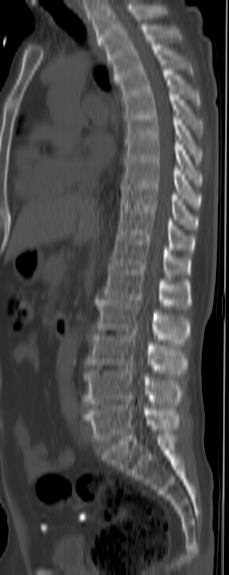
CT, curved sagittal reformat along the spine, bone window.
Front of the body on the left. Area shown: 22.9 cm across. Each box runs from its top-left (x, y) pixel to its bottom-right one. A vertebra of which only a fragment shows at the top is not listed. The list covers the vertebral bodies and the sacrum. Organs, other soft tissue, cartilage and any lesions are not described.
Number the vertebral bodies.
Vertebral bodies, top to bottom:
- T1: (85, 0) to (107, 14) (cut by the top edge)
- T2: (94, 13) to (119, 35)
- T3: (105, 33) to (131, 55)
- T4: (113, 53) to (141, 74)
- T5: (120, 73) to (148, 94)
- T6: (126, 93) to (155, 114)
- T7: (128, 115) to (158, 134)
- T8: (128, 135) to (159, 159)
- T9: (125, 160) to (159, 184)
- T10: (122, 185) to (156, 209)
- T11: (119, 210) to (154, 234)
- T12: (114, 240) to (148, 264)
- L1: (106, 270) to (143, 299)
- L2: (99, 300) to (136, 329)
- L3: (94, 335) to (133, 364)
- L4: (88, 375) to (131, 399)
- L5: (92, 405) to (132, 439)
- Sacrum and coccyx: (101, 435) to (199, 564)